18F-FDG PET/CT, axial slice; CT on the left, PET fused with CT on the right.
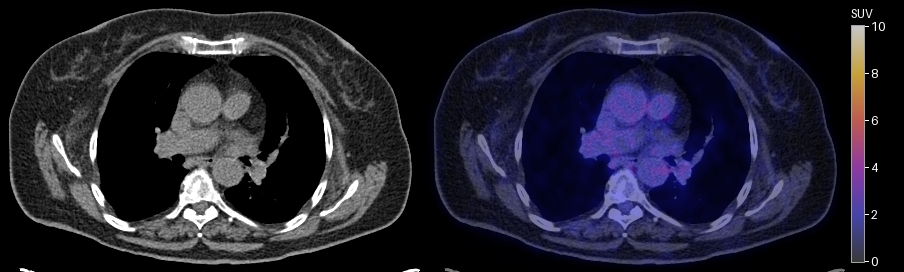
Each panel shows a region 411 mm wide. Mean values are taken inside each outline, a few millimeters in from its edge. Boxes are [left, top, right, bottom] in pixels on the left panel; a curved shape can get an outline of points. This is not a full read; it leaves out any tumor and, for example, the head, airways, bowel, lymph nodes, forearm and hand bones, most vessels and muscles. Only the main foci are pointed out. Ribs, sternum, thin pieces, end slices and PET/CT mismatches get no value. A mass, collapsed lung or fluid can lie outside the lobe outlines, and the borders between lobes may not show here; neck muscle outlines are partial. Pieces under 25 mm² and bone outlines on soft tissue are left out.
Chest.
[{"structure": "left lower lobe", "location": "[225, 173, 317, 222]", "uptake": "SUVmean 0.8"}, {"structure": "right lower lobe", "location": "[102, 161, 186, 220]", "uptake": "SUVmean 0.7"}, {"structure": "left upper lobe", "location": "[232, 56, 324, 180]", "uptake": "SUVmean 0.7"}, {"structure": "right upper lobe", "location": "[98, 53, 214, 182]", "uptake": "SUVmean 0.6"}, {"structure": "aorta", "location": "[181, 84, 220, 122] and [212, 156, 243, 186]", "uptake": "SUVmean 2.3"}, {"structure": "pulmonary artery", "location": "[159, 129, 217, 155] and [224, 92, 249, 118] and [258, 170, 263, 177]", "uptake": "SUVmean 2.1"}, {"structure": "left deep back muscles", "location": "[205, 220, 244, 239]", "uptake": "SUVmean 0.7"}, {"structure": "right deep back muscles", "location": "[159, 220, 195, 239]", "uptake": "SUVmean 1.0"}, {"structure": "left scapula", "location": "[321, 181, 357, 215]"}, {"structure": "right scapula", "location": "[53, 135, 78, 174]"}, {"structure": "sternum", "location": "[193, 39, 234, 54]"}, {"structure": "vertebrae (parts of two levels)", "location": "[184, 171, 215, 202] and [205, 207, 215, 212] and [185, 209, 194, 214] and [184, 212, 217, 227]", "uptake": "SUVmean 1.7"}, {"structure": "right ribs", "location": "[90, 130, 97, 162] and [91, 184, 103, 205] and [167, 195, 185, 217] and [105, 215, 134, 231]"}, {"structure": "left ribs", "location": "[324, 116, 331, 160] and [312, 183, 324, 206] and [214, 194, 253, 225] and [281, 215, 306, 231]"}]